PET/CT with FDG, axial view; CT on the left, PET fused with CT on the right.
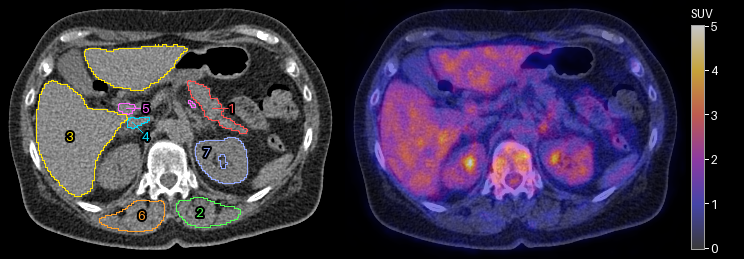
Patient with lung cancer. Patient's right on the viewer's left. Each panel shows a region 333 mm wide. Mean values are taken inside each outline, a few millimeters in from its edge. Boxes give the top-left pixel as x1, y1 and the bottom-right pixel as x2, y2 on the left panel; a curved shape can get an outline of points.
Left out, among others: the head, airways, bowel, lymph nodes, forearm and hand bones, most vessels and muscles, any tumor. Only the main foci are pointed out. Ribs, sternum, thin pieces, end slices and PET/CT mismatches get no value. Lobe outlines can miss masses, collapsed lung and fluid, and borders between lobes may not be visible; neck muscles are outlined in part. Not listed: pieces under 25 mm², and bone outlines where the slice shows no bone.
Abdominal level.
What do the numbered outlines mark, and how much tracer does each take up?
1: pancreas, SUVmean about 1.3, below the liver
2: left deep back muscles, SUVmean about 0.6
3: liver, SUVmean about 2.3
4: inferior vena cava
5: portal and splenic vein
6: right deep back muscles, SUVmean about 0.7
7: left kidney, SUVmean about 2.2, similar to the liver
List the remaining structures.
Left adrenal gland: x1=191 y1=114 x2=209 y2=128
Right adrenal gland: x1=119 y1=126 x2=137 y2=134
Gallbladder: x1=58 y1=51 x2=90 y2=93; SUVmean about 1.1, below the liver
Right kidney: x1=98 y1=143 x2=140 y2=188; SUVmean about 2.5, similar to the liver
Spleen: x1=253 y1=154 x2=292 y2=188; SUVmean about 1.4, below the liver
Stomach: x1=159 y1=44 x2=249 y2=80; SUVmean about 0.7, well below the liver
Aorta: x1=164 y1=118 x2=189 y2=140; SUVmean about 1.5, below the liver
Vertebra: x1=147 y1=143 x2=189 y2=199; SUVmean about 2.8
Right ribs: x1=39 y1=63 x2=50 y2=74 and x1=25 y1=89 x2=33 y2=103 and x1=30 y1=141 x2=38 y2=167 and x1=137 y1=175 x2=149 y2=193 and x1=78 y1=201 x2=100 y2=211
Left ribs: x1=288 y1=63 x2=298 y2=76 and x1=304 y1=86 x2=311 y2=99 and x1=304 y1=128 x2=311 y2=148 and x1=188 y1=173 x2=197 y2=186 and x1=248 y1=186 x2=271 y2=200
On PET there is increased uptake at x1=121 y1=158 x2=127 y2=167, in or next to the right kidney (peak over SUV 5, where the scale ends).